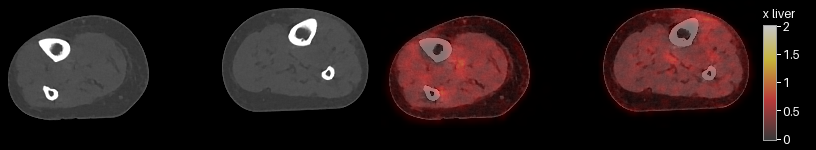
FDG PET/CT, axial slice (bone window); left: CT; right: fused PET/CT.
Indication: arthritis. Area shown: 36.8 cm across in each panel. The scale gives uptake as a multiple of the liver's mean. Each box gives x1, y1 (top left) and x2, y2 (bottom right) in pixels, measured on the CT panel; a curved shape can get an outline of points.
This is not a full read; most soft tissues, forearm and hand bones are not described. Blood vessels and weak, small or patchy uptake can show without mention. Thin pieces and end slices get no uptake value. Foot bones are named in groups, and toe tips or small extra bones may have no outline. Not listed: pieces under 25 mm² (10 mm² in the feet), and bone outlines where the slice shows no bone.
The slice passes through the lower legs.
Structures:
- Left fibula: x1=321 y1=66 x2=334 y2=80
- Right fibula: x1=42 y1=86 x2=58 y2=100
- Left tibia: x1=288 y1=17 x2=317 y2=46; about 0.1 x liver
- Right tibia: x1=39 y1=37 x2=70 y2=62; about 0.2 x liver